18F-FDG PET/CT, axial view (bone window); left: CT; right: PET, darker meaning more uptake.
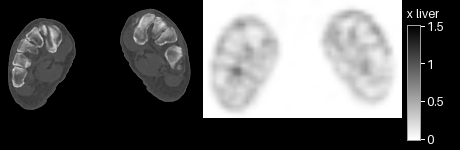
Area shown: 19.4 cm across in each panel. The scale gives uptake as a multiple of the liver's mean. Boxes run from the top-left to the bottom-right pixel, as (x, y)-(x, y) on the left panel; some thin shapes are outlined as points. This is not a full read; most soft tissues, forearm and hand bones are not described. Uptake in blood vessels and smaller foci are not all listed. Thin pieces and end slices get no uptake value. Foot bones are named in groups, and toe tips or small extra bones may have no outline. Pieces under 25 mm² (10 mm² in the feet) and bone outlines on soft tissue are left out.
The slice passes through the ankles or feet.
Left tarsal and metatarsal bones: (133, 13)-(183, 72). The right tarsal and metatarsal bones are at (12, 24)-(60, 87), mean uptake 0.2 times the liver's.